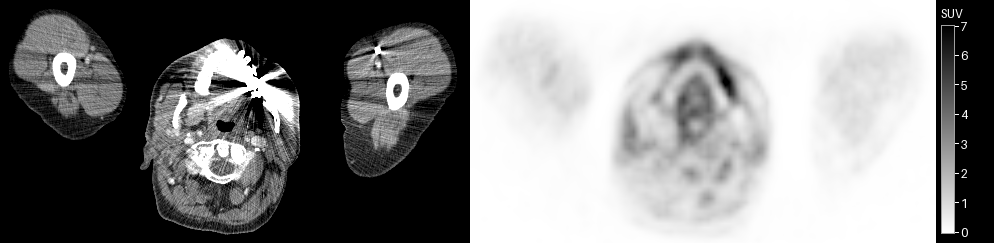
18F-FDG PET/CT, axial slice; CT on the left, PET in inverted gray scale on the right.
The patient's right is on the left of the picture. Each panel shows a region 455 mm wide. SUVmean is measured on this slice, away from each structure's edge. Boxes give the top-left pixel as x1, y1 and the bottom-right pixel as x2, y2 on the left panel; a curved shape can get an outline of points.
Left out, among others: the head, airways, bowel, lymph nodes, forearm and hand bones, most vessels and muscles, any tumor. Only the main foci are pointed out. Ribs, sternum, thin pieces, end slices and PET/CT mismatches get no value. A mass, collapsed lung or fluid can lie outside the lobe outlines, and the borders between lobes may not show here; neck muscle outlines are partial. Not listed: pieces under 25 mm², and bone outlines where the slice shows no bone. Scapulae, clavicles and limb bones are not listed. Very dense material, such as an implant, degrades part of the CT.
Level of the upper cervical spine.
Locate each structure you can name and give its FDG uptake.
Cervical vertebrae (parts of two levels): outline 215,139 239,144 247,153 239,163 232,158 230,143 219,141 214,144 207,168 217,176 233,173 234,177 225,183 209,180 203,172 205,169 189,152 197,142 and x1=217 y1=144 x2=227 y2=155; SUVmean 2.0
Increased uptake at the level of the upper neck, over 4 cm in front of the spine covers x1=195 y1=44 x2=269 y2=103 (peak above SUV 7, the top of the scale). Increased uptake at the level of the upper neck, near the midline, next to the spine covers x1=203 y1=74 x2=249 y2=141 (peak SUV 5.1 in this picture). There is a focus of increased uptake at the level of the upper neck, far right of the midline (peak SUV 3.5 in this picture), at x1=154 y1=117 x2=165 y2=152. Focal uptake at the level of the upper neck, near the midline, next to the spine, at x1=214 y1=142 x2=225 y2=146: peak SUV 3.4 in this picture. Focal uptake at the level of the upper neck, over 4 cm in front of the spine, right of the midline, at x1=183 y1=93 x2=189 y2=100: peak SUV 3.1 in this picture. There is a focus of increased uptake at the level of the upper neck, near the midline, next to the spine (peak SUV 3.1 in this picture), at x1=217 y1=171 x2=224 y2=175. At the edge of a vertebra, degenerative change or muscle can take up FDG; infection, inflammation or a tumor can look the same.